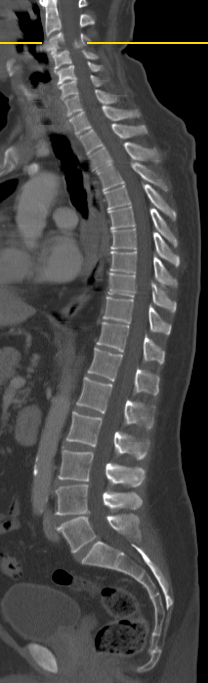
The yellow line on this side view shows where the following axial slice lies.
The line runs through the body of C3.
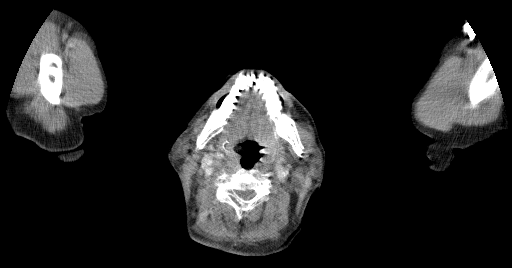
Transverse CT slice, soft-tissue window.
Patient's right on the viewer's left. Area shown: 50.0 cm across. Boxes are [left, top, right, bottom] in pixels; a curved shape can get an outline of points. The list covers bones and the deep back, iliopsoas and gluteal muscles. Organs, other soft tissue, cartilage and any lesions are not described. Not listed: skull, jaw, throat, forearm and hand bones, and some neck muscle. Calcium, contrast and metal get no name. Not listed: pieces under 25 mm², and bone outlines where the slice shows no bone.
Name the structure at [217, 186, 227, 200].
Part of C4.
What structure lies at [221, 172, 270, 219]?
C3 vertebra.
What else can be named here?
Right humerus: [38, 54, 61, 103]